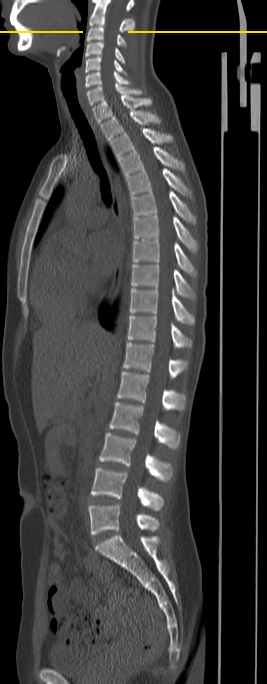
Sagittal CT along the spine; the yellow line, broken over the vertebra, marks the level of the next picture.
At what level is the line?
The line crosses the C3 vertebral body.
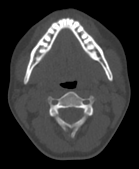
Transverse CT slice, bone window.
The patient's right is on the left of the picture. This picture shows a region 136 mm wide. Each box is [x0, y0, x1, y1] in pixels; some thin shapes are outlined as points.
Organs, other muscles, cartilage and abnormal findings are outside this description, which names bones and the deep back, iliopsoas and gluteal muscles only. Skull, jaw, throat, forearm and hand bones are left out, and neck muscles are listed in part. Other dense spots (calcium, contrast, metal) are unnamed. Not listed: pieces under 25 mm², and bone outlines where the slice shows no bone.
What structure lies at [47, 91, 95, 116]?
C3 vertebra.
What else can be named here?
Part of C2: [56, 118, 84, 136]